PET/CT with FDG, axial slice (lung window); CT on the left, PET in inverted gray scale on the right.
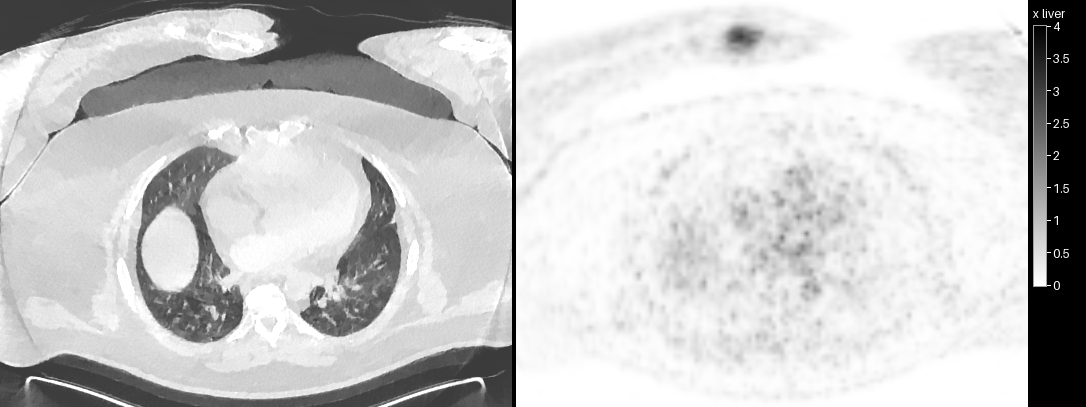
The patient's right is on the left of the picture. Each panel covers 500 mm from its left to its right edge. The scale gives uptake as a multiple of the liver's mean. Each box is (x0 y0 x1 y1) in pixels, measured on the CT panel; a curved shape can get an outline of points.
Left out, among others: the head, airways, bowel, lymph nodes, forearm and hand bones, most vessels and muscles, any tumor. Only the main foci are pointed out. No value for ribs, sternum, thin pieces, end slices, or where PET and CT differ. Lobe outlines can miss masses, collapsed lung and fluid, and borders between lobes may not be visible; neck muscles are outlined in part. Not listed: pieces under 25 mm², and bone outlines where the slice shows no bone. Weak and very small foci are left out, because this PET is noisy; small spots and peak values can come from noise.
Level of the lung bases and upper abdomen.
Liver (143 207 197 291): here 0.7 times the whole liver's mean. Lower lobe of the left lung (301 226 401 337): about 0.2 x liver. The lower lobe of the right lung is at (135 222 243 343), about 0.3 x liver. The middle lobe of the right lung is at (141 146 234 226), about 0.2 x liver. The upper lobe of the left lung is at outline 364,158 383,173 392,189 395,199 393,220 397,226 378,229 361,242 357,251 344,255 364,226 371,206 371,181 365,171, about 0.2 x liver. Heart muscle, outline 323,165 336,165 347,170 356,180 360,193 359,215 353,232 344,244 328,252 320,252 314,245 336,233 345,221 349,193 340,179 324,176 314,183 299,206 278,206 301,177, about 0.5 x liver. Left atrium, (232 228 311 273), about 0.9 x liver. The right atrium is at (208 191 257 235), about 0.7 x liver. The left ventricle is at (278 177 348 246), about 0.7 x liver. Right ventricle, (241 147 322 207), about 0.6 x liver. Aorta, (285 273 311 300), about 1.1 x liver. The left paraspinal muscles are at (277 333 319 358), about 0.3 x liver. Right paraspinal muscles, (226 336 268 358), about 0.5 x liver. The vertebrae (parts of two levels) are at (247 285 286 330) and (259 331 280 346). Right ribs at outline 163,157 140,194 133,213 126,219 127,205 138,183 146,171 and (118 260 136 313) and (231 314 251 339). Left ribs at outline 374,157 387,170 404,196 404,209 395,198 385,174 and (406 243 417 275) and outline 288,309 319,333 314,336 298,330 286,317.
There is a focus of increased uptake in or next to an arm or hand (up to 3.0 x liver), at (214 28 238 44).